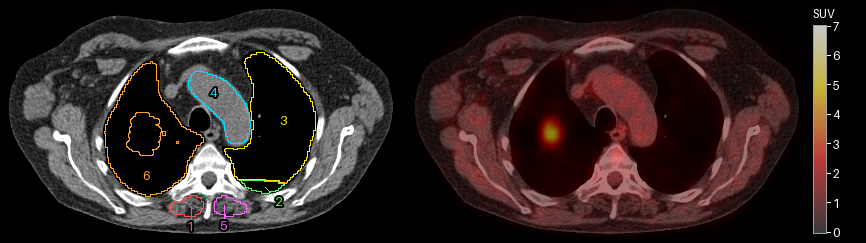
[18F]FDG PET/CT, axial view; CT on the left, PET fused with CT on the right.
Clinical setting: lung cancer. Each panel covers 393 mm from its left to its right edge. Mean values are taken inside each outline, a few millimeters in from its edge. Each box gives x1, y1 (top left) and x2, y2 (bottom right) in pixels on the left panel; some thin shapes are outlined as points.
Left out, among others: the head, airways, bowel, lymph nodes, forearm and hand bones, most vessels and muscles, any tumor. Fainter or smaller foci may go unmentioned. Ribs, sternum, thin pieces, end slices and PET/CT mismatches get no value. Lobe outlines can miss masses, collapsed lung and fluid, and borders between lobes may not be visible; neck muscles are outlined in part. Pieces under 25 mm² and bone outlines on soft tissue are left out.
Thoracic level.
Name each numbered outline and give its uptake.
1: right deep back muscles, SUVmean 0.7
2: left lower lobe
3: left upper lobe, SUVmean 0.4
4: aorta, SUVmean 1.5
5: left deep back muscles, SUVmean 0.7
6: right upper lobe, SUVmean 0.4
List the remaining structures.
Left scapula: outline 348,126 352,126 353,131 342,140 340,158 334,171 323,183 310,191 300,204 295,204 294,201 300,199 329,175 337,157 341,131
Right scapula: outline 55,132 69,137 70,154 82,178 101,190 115,206 122,209 121,212 116,212 103,196 80,178 70,162 66,144 55,139
Sternum: x1=171 y1=36 x2=224 y2=52
Vertebrae (parts of two levels): x1=194 y1=144 x2=224 y2=168 and outline 204,169 221,169 224,180 243,197 236,199 224,191 193,191 180,200 174,200 173,194 192,183 196,171 and x1=205 y1=200 x2=210 y2=217; SUVmean 1.5
Right ribs: x1=108 y1=77 x2=127 y2=106 and x1=96 y1=138 x2=101 y2=150 and x1=97 y1=161 x2=107 y2=174 and x1=171 y1=165 x2=193 y2=193 and x1=116 y1=191 x2=150 y2=205
Left ribs: x1=273 y1=54 x2=298 y2=76 and x1=318 y1=118 x2=323 y2=140 and x1=304 y1=158 x2=315 y2=179 and x1=225 y1=163 x2=240 y2=187 and x1=264 y1=189 x2=293 y2=200
There is a focus of increased uptake in the right lung field, in or next to the right upper lobe (peak SUV 5.6 in this picture), at x1=136 y1=120 x2=154 y2=143.